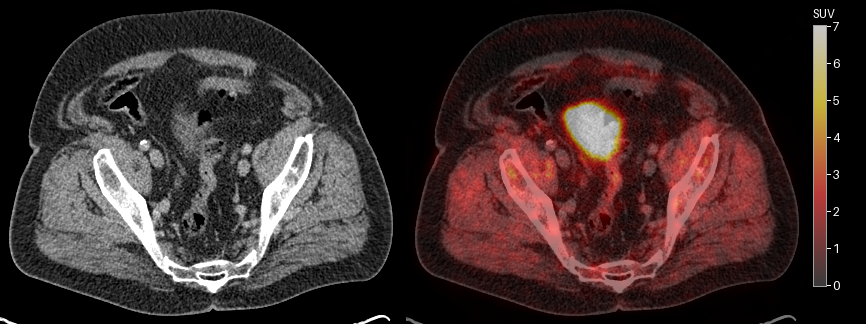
FDG PET/CT, transverse slice; CT on the left, PET fused with CT on the right.
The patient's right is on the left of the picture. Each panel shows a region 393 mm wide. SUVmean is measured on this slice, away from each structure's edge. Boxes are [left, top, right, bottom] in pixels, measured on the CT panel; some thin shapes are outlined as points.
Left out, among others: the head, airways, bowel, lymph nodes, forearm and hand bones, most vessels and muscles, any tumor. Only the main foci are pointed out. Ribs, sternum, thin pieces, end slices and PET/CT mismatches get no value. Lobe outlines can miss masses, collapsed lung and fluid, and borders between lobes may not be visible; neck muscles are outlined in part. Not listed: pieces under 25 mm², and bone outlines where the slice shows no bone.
Pelvic level.
| Structure | Location | Uptake |
|---|---|---|
| left iliac artery | [243, 143, 251, 153] | - |
| right iliac artery | [140, 140, 149, 150] | - |
| left iliac vein | [238, 157, 249, 175] | - |
| right iliac vein | [149, 148, 163, 167] | - |
| left gluteus maximus | [253, 222, 365, 284] | mean SUV 1.1 |
| right gluteus maximus | [36, 228, 163, 287] | mean SUV 1.2 |
| left gluteus medius | [289, 140, 360, 228] | mean SUV 1.6 |
| right gluteus medius | [43, 160, 126, 236] | mean SUV 1.7 |
| left gluteus minimus | outline 321,136 332,140 322,175 314,190 302,202 293,204 293,197 312,168 315,142 | mean SUV 1.5 |
| right gluteus minimus | outline 76,154 88,157 95,184 120,219 110,218 93,204 79,179 | mean SUV 1.4 |
| left iliopsoas muscle | [252, 119, 308, 181] | mean SUV 1.8 |
| right iliopsoas muscle | [90, 136, 148, 190] | mean SUV 2.1 |
| left iliac bone | outline 307,134 311,134 312,142 308,173 272,229 260,255 264,189 286,164 295,140 | mean SUV 2.1 |
| right iliac bone | outline 99,149 106,149 111,154 122,175 145,200 155,242 162,256 157,261 99,187 93,165 93,157 | mean SUV 2.1 |
| sacrum | [160, 249, 257, 292] | mean SUV 1.4 |
There is also increased uptake at [158, 102, 215, 160] (peak above the display maximum of SUV 7).